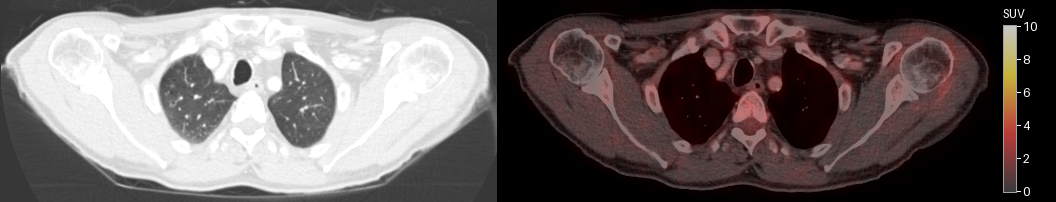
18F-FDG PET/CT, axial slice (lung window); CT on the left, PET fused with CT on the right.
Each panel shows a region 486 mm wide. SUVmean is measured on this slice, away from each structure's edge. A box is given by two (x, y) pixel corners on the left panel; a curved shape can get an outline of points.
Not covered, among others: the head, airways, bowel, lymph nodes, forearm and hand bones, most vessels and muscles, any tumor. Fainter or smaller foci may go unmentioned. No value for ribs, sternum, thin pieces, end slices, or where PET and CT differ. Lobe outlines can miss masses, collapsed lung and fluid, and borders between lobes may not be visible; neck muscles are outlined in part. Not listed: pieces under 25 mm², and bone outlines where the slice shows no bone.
Thoracic level.
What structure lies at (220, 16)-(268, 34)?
Sternum.
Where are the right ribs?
At (171, 39)-(197, 61) and (144, 86)-(159, 111) and (174, 140)-(190, 151) and (210, 142)-(217, 149).
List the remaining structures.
Right deep back muscles: (212, 142)-(245, 167); SUVmean 0.6
Left humerus: (398, 37)-(452, 93); SUVmean 0.6
Vertebrae (parts of two levels): (232, 92)-(265, 121) and (231, 129)-(263, 151) and (269, 143)-(274, 150); SUVmean 2.0
Left scapula: outline (396, 73) (416, 93) (416, 98) (403, 101) (362, 143) (338, 157) (325, 170) (325, 165) (377, 122) (384, 107) (385, 84) and (381, 42)-(400, 67); SUVmean 1.0
Right upper lobe: (158, 54)-(236, 142); SUVmean 0.6
Left deep back muscles: (254, 142)-(279, 168); SUVmean 0.7
Right clavicle: (201, 22)-(226, 45); SUVmean 1.5
Left upper lobe: (268, 52)-(336, 147); SUVmean 0.5
Right humerus: (49, 29)-(102, 84); SUVmean 0.5
Left clavicle: (265, 20)-(302, 44); SUVmean 1.1
Left ribs: (295, 43)-(325, 67) and (338, 85)-(348, 110) and (309, 145)-(328, 156) and (281, 147)-(287, 153)
Right scapula: outline (102, 68) (111, 82) (112, 105) (117, 119) (138, 143) (165, 163) (163, 167) (128, 138) (95, 96) (81, 89) and (103, 35)-(118, 49); SUVmean 1.0